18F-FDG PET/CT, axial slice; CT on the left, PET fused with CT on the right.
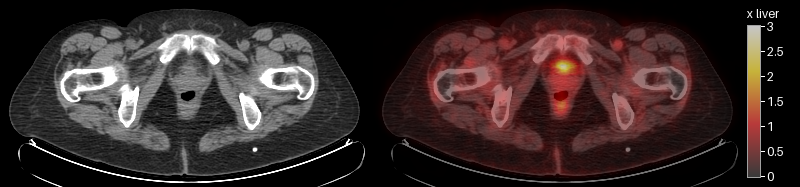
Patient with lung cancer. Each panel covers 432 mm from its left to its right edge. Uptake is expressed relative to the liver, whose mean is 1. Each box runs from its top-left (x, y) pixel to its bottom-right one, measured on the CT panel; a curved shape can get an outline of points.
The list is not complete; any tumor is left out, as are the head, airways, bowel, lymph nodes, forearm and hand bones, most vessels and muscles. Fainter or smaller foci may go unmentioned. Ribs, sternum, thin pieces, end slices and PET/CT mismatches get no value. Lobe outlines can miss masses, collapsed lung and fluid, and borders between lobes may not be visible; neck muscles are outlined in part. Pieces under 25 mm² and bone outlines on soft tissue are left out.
The slice passes through the pelvis.
Outlined structures:
Urinary bladder: (183, 57) to (195, 67)
Left femoral artery: (242, 40) to (248, 48)
Right femoral artery: (127, 39) to (134, 47)
Left femoral vein: (239, 44) to (243, 49)
Left gluteus maximus: outline (297, 104) (307, 106) (301, 117) (263, 137) (227, 144) (210, 151) (202, 149) (202, 139) (210, 132) (254, 132) (271, 114); mean uptake 0.3 times the liver's
Right gluteus maximus: outline (78, 104) (101, 110) (123, 128) (156, 131) (166, 138) (167, 145) (163, 149) (153, 149) (113, 138) (82, 125) (70, 116) (68, 110) (70, 106); mean uptake 0.3 times the liver's
Left iliopsoas: (256, 47) to (282, 63); mean uptake 0.3 times the liver's
Right iliopsoas: (95, 43) to (123, 60); mean uptake 0.5 times the liver's
Left ischium: (240, 93) to (260, 129); mean uptake 0.5 times the liver's
Left pubic bone: (191, 35) to (218, 64)
Right ischium: (118, 87) to (138, 126); mean uptake 0.6 times the liver's
Right pubic bone: (158, 34) to (189, 63)
Left femur: (260, 67) to (314, 98); mean uptake 0.3 times the liver's
Right femur: (61, 65) to (118, 101); mean uptake 0.4 times the liver's